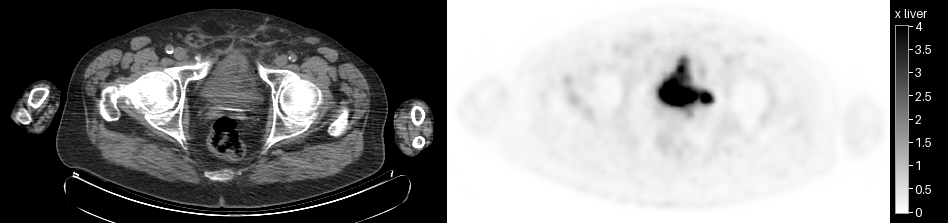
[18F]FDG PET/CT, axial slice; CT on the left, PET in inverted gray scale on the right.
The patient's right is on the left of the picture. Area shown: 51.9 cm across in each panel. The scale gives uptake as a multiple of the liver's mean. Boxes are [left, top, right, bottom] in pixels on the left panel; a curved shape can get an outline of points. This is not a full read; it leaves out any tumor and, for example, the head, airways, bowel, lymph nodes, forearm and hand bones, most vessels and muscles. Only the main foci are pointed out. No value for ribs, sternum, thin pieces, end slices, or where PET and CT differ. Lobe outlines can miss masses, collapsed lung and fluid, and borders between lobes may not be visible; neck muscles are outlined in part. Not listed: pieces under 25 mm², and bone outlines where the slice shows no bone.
Pelvic level.
Structures:
Urinary bladder: [201, 51, 256, 103]; peak over 4 x liver, where the scale ends
Left external iliac or femoral artery: [289, 53, 297, 61]
Right external iliac or femoral artery: [165, 45, 173, 53]
Left external iliac or femoral vein: [275, 55, 287, 67]
Right external iliac or femoral vein: [173, 48, 184, 60]
Left gluteus maximus: [252, 133, 361, 184]; mean uptake 0.2 times the liver's
Right gluteus maximus: [90, 123, 197, 182]; mean uptake 0.2 times the liver's
Right gluteus medius: [92, 90, 96, 96]
Left iliopsoas: [299, 57, 327, 76]; mean uptake 0.3 times the liver's
Right iliopsoas: [135, 49, 159, 65]; mean uptake 0.3 times the liver's
Left hip bone around the acetabulum: [258, 65, 311, 148]; mean uptake 0.4 times the liver's
Right hip bone around the acetabulum: outline 198,62 207,62 208,67 205,75 192,80 185,88 180,118 184,140 180,143 152,126 145,115 166,108 174,99 175,85 164,71; mean uptake 0.5 times the liver's
Coccyx or lowest sacrum: [214, 169, 240, 179]
Left femur: [280, 79, 322, 121] and [330, 111, 346, 135]; mean uptake 0.1 times the liver's
Right femur: [100, 71, 177, 120]; mean uptake 0.2 times the liver's